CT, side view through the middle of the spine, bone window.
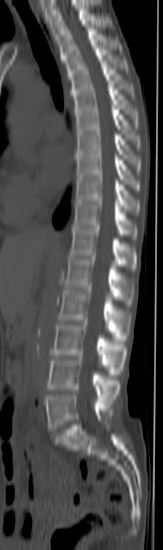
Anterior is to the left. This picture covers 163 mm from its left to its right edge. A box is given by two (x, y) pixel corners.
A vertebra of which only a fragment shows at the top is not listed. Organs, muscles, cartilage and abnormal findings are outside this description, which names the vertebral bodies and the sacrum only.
T1 at (45, 4)-(56, 14). T2 at (50, 18)-(66, 34). The T3 vertebra is at (59, 35)-(74, 54). T4 at (66, 55)-(83, 71). T5: (70, 70)-(90, 89). The T6 vertebra is at (74, 90)-(96, 109). The T7 vertebra is at (76, 110)-(99, 129). T8 at (77, 133)-(100, 154). T9 at (77, 155)-(101, 174). The T10 vertebra is at (76, 180)-(101, 199). T11: (74, 205)-(100, 229). T12: (72, 230)-(95, 254). The L1 vertebra is at (67, 260)-(93, 284). L2 at (60, 295)-(88, 319). L3 at (54, 325)-(85, 354). L4: (48, 360)-(80, 389). L5: (46, 395)-(76, 426). Sacrum and coccyx at (55, 425)-(140, 534).